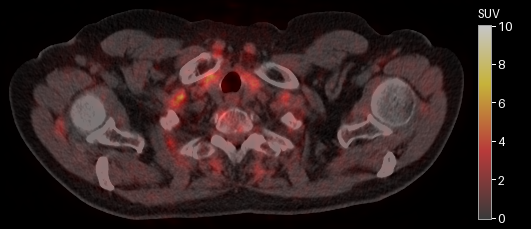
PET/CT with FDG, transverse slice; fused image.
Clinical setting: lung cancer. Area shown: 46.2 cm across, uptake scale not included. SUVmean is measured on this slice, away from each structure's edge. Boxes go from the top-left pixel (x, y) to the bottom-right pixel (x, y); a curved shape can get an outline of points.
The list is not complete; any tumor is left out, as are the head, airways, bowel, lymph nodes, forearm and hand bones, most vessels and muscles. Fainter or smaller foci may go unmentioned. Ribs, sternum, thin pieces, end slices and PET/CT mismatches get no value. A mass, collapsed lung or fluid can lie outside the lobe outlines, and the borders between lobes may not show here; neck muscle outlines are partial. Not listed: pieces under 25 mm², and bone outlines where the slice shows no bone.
Lower neck and top of the chest.
Left thyroid lobe, (241, 70) to (258, 99), no mean, as the focus overlaps it. Right thyroid lobe: (204, 74) to (223, 98). Left deep back muscles (243, 153) to (276, 183): SUVmean about 1.4. Right deep back muscles, (200, 155) to (230, 183), SUVmean about 1.5. The left clavicle is at (255, 62) to (298, 89), SUVmean about 0.6. Right clavicle (178, 53) to (221, 83): SUVmean about 1.1. The left humerus is at (370, 78) to (414, 129), SUVmean about 0.3. Right humerus, (70, 92) to (108, 135), SUVmean about 0.3. Left scapula (338, 113) to (393, 147) and (378, 152) to (396, 176): SUVmean about 0.6. Right scapula, (85, 116) to (143, 152) and (95, 156) to (112, 189), SUVmean about 0.6. Vertebrae (parts of two levels) (217, 109) to (251, 132) and (243, 133) to (279, 155) and (194, 135) to (228, 158) and (217, 144) to (251, 161): SUVmean about 1.7. Right ribs: (161, 112) to (179, 129) and (181, 140) to (197, 154). Left ribs: (281, 113) to (300, 129) and (264, 130) to (293, 149).
Focal uptake in the lower neck, right of the midline, at (170, 90) to (185, 108): peak SUV 5.5 in this picture. A focus of increased uptake lies at the edge of the right thyroid lobe, at (201, 71) to (220, 87); peak SUV 5.3 in this picture. There is a focus of increased uptake at the edge of the left thyroid lobe (peak SUV 4.2 in this picture), at (241, 73) to (258, 89). A focus of increased uptake lies in the lower neck, right of the midline, next to the right clavicle, at (214, 47) to (220, 56); peak SUV 3.5 in this picture.